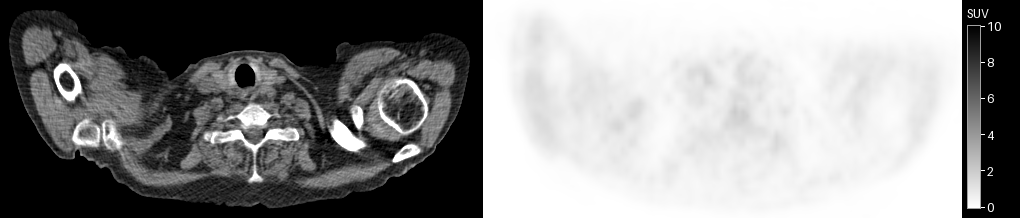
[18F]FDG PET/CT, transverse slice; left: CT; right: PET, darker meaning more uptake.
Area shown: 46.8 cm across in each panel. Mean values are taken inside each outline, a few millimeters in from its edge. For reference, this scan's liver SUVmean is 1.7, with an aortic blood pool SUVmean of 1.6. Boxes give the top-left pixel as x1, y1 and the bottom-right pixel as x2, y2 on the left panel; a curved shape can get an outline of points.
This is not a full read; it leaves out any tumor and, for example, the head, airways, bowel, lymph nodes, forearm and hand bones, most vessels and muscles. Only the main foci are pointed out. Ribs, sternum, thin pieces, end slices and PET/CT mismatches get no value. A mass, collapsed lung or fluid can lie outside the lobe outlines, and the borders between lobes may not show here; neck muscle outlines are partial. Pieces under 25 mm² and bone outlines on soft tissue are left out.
Lower neck.
Left lobe of the thyroid x1=258 y1=69 x2=275 y2=93: mean SUV 1.1, below the liver. The right lobe of the thyroid is at x1=216 y1=68 x2=233 y2=89, mean SUV 1.5, similar to the liver. The left paraspinal muscles (part) are at x1=260 y1=143 x2=290 y2=173, mean SUV 0.7. Right paraspinal muscles (part) x1=214 y1=144 x2=246 y2=171: mean SUV 0.7. Left clavicle x1=331 y1=120 x2=366 y2=150: mean SUV 0.4. Right clavicle: x1=102 y1=123 x2=123 y2=147. Left humerus, x1=378 y1=79 x2=427 y2=133, mean SUV 0.3. The right humerus is at x1=54 y1=63 x2=81 y2=101, mean SUV 0.7. Left scapula, x1=394 y1=144 x2=418 y2=161 and x1=353 y1=109 x2=363 y2=138, mean SUV 0.4. Right scapula, x1=73 y1=120 x2=100 y2=146, mean SUV 0.7. Vertebrae (parts of two levels), x1=217 y1=104 x2=278 y2=125 and outline 285,127 295,129 298,139 268,137 259,144 255,153 241,139 211,142 213,132 239,131 248,143 255,146 265,139 271,129 and x1=250 y1=172 x2=261 y2=180, mean SUV 1.6.